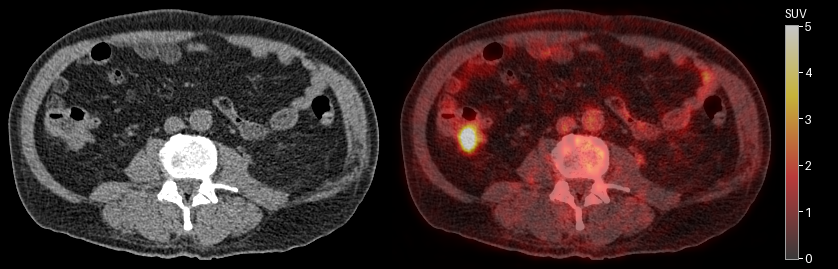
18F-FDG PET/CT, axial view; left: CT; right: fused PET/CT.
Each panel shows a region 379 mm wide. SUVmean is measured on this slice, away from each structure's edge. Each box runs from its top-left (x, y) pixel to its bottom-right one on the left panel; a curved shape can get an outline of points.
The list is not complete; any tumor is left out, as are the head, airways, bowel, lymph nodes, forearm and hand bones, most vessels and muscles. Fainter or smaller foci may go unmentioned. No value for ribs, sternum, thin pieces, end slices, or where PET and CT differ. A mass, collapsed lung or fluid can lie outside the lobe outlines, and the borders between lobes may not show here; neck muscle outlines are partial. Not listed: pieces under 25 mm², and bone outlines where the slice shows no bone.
The slice passes through the abdomen.
The aorta is at (190, 108) to (212, 130), SUVmean about 1.9. Inferior vena cava (164, 116) to (184, 132): SUVmean about 1.8. Left deep back muscles, (196, 194) to (257, 241), SUVmean about 0.8. The right deep back muscles are at (107, 193) to (180, 240), SUVmean about 0.8. Left psoas, (218, 145) to (249, 184), SUVmean about 0.9. Right psoas, (128, 139) to (161, 181), SUVmean about 0.9. The vertebrae (parts of two levels) are at (161, 134) to (237, 201) and (158, 181) to (175, 198) and (164, 191) to (183, 207) and (193, 194) to (209, 204) and (184, 208) to (190, 229), SUVmean about 1.9.
There is increased uptake outside the named organs at (68, 128) to (82, 149) (peak over SUV 5, where the scale ends).